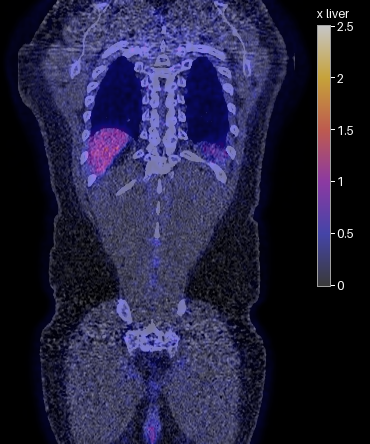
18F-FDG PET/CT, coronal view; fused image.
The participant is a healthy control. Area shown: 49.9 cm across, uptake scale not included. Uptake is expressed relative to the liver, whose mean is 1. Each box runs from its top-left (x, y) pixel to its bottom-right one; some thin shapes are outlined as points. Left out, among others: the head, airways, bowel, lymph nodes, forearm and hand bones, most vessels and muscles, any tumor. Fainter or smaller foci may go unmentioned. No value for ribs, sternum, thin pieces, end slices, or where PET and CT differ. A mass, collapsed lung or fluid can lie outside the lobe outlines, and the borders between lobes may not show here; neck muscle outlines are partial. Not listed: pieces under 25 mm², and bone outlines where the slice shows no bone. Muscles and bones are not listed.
The plane lies in the back part of the trunk.
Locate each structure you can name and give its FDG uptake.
Outlined structures:
Liver: (90, 130) to (128, 175); mean uptake on this slice 1.0 times the whole liver's mean
Left lower lobe: (184, 59) to (228, 144); mean uptake 0.3 times the liver's
Right lower lobe: (91, 59) to (140, 140); mean uptake 0.3 times the liver's